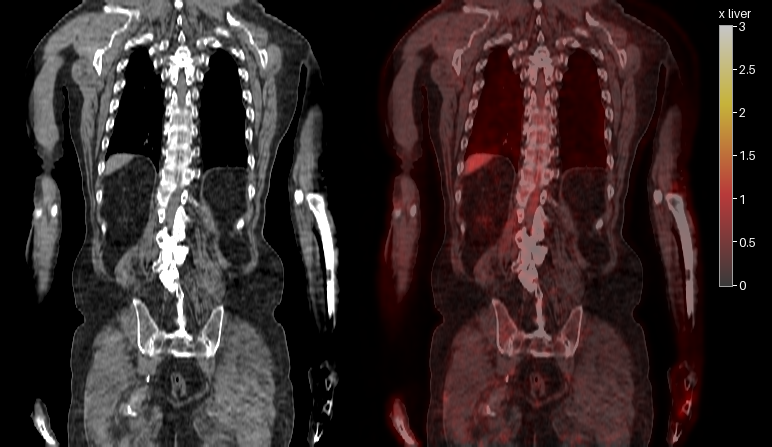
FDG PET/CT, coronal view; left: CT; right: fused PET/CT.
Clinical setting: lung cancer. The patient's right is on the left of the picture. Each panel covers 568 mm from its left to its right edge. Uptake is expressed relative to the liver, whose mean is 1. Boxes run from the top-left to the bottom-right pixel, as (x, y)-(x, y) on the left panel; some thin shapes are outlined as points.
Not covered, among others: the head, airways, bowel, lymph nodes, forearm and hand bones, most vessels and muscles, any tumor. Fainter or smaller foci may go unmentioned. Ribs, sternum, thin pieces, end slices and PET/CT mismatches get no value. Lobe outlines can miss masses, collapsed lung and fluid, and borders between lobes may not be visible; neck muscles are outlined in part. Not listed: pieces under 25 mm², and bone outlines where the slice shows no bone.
The plane lies in the back part of the trunk.
The liver is at (106, 153)-(132, 171), mean uptake on this slice 1.0 times the whole liver's mean. Left lower lobe (199, 50)-(246, 168): mean uptake 0.3 times the liver's. The right lower lobe is at (107, 59)-(163, 168), mean uptake 0.4 times the liver's. Right upper lobe at (126, 47)-(148, 74). Left deep back muscles (183, 222)-(221, 330) and (183, 3)-(203, 46): mean uptake 0.2 times the liver's. Right deep back muscles, (143, 291)-(174, 327) and (156, 6)-(177, 46), mean uptake 0.2 times the liver's. Left gluteus maximus, (195, 322)-(273, 446), mean uptake 0.2 times the liver's. Right gluteus maximus, (86, 328)-(131, 446) and (135, 416)-(157, 446), mean uptake 0.3 times the liver's. Right gluteus medius, (118, 303)-(135, 333), mean uptake 0.3 times the liver's. Right psoas (145, 216)-(154, 255): mean uptake 0.5 times the liver's. Left ilium (202, 306)-(222, 355): mean uptake 0.3 times the liver's. Right ilium (133, 300)-(157, 352): mean uptake 0.5 times the liver's. The right ischium is at (127, 406)-(134, 415). Sacrum (151, 322)-(210, 355): mean uptake 0.4 times the liver's. Left humerus: (295, 191)-(303, 202). Right humerus: (51, 206)-(55, 215). The left scapula is at outline (228, 13) (235, 22) (244, 22) (243, 27) (250, 31) (251, 40) (254, 41) (255, 46) (259, 50) (265, 50) (267, 58) (264, 68) (258, 50) (253, 49) (249, 34) (230, 24). The right scapula is at outline (106, 6) (117, 6) (118, 9) (127, 9) (128, 13) (138, 13) (138, 15) (134, 15) (130, 19) (125, 30) (114, 34) (109, 52) (105, 52) (101, 59) (100, 74) (98, 74) (93, 65) (96, 50) (104, 50) (105, 47) (108, 47) (114, 31) (120, 28) (121, 25) (125, 25) (127, 21) (123, 12) (120, 15) (114, 15) (113, 12) (107, 12). Vertebrae (parts of 17 levels) (175, 0)-(181, 8) and (177, 16)-(181, 24) and (178, 31)-(185, 43) and (196, 38)-(204, 49) and (162, 41)-(168, 49) and (174, 47)-(191, 58) and (163, 56)-(199, 71) and (170, 69)-(177, 83) and (186, 69)-(193, 83) and (170, 94)-(177, 108) and (186, 94)-(191, 105) and (169, 109)-(191, 127) and (167, 128)-(191, 146) and (165, 147)-(191, 165) and (161, 166)-(191, 187) and (158, 188)-(174, 205) and (181, 191)-(186, 202) and outline (179, 206) (182, 206) (185, 215) (188, 216) (191, 221) (184, 221) (183, 224) (178, 225) (176, 240) (173, 234) (175, 216) and (158, 209)-(164, 221) and (180, 225)-(184, 240) and (157, 228)-(183, 265) and (180, 247)-(187, 262) and outline (161, 250) (167, 271) (174, 263) (178, 275) (172, 281) (174, 290) (169, 290) (163, 269) (160, 268) (159, 271) (153, 271) (152, 268) (153, 263) (157, 262) and (160, 272)-(167, 287) and (174, 284)-(183, 302) and (177, 303)-(182, 321): mean uptake 0.5 times the liver's. The right ribs are at (125, 34)-(151, 49) and (150, 47)-(160, 55) and (117, 59)-(126, 71) and (155, 59)-(160, 68) and (162, 69)-(168, 77) and (114, 81)-(124, 93) and (165, 88)-(169, 96) and (110, 100)-(117, 112) and (166, 106)-(169, 115) and (106, 119)-(112, 130) and (165, 125)-(167, 133) and (103, 138)-(108, 149) and (98, 163)-(103, 174) and (97, 191)-(100, 202) and (102, 225)-(104, 230). Left ribs: (216, 28)-(227, 37) and (205, 38)-(219, 46) and (233, 50)-(244, 58) and (201, 53)-(208, 65) and (239, 69)-(247, 80) and (196, 72)-(202, 77) and (192, 88)-(197, 96) and (243, 91)-(250, 102) and (192, 106)-(197, 118) and (246, 109)-(253, 121) and (192, 125)-(197, 133) and (246, 128)-(251, 143) and (193, 147)-(197, 155) and (248, 156)-(254, 168) and (194, 172)-(199, 177) and (249, 184)-(254, 199) and (237, 219)-(243, 230).